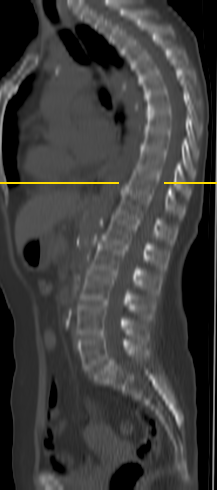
The yellow line on this side view shows where the following axial slice lies.
The line runs through the body of T11.
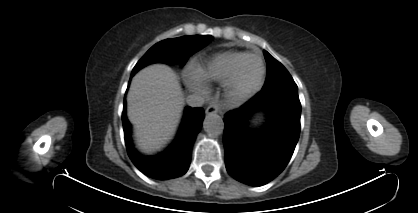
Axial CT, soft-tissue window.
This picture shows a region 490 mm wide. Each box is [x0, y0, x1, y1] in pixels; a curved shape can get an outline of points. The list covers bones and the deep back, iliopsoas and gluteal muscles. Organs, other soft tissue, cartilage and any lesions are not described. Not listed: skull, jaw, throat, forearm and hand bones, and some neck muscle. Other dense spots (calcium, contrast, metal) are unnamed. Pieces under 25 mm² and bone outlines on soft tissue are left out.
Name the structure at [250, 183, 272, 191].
Left 10th rib.
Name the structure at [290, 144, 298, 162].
Left 9th rib.
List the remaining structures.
Right 11th rib: [189, 165, 194, 172]
Left 5th rib: [263, 44, 280, 60]
Left 7th rib: [299, 94, 304, 105]
Left 6th rib: [293, 76, 301, 88]
Left humerus: [367, 119, 382, 135]
Right deep back muscles: [170, 179, 203, 194]
Right 9th rib: [120, 128, 123, 145]
Right humerus: [34, 135, 50, 153]
Right 10th rib: [134, 169, 153, 183]
Left deep back muscles: [211, 182, 243, 197]
Sternum: [202, 29, 217, 34]
Part of T10: [197, 175, 219, 187]
Left 8th rib: [300, 115, 303, 129]
Right 6th rib: [128, 59, 136, 71]
Right 8th rib: [118, 104, 122, 115]
Right 7th rib: [122, 83, 126, 93]
T11 vertebra: [193, 138, 222, 175]